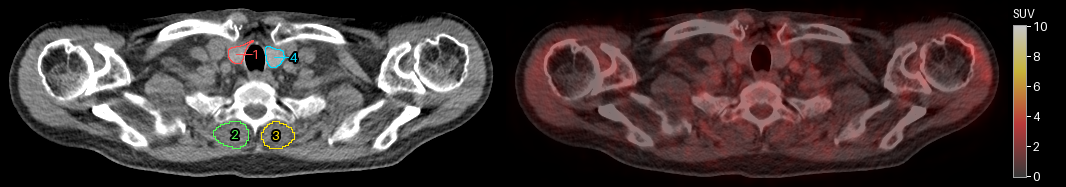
PET/CT with FDG, axial slice; CT on the left, PET fused with CT on the right.
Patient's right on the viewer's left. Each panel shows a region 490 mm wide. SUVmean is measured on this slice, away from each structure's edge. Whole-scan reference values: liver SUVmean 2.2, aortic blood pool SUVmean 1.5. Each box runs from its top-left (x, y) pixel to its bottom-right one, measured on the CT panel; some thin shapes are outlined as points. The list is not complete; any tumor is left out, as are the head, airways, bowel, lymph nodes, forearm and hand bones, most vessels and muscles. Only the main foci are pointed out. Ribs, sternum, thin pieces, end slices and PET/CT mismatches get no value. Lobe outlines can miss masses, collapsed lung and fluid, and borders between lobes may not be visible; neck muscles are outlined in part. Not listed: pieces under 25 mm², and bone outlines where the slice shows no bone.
The slice passes through the thoracic inlet.
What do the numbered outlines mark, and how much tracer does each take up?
1: right thyroid lobe, SUVmean about 1.5, below the liver
2: right deep back muscles, SUVmean about 1.1
3: left deep back muscles, SUVmean about 1.2
4: left thyroid lobe, SUVmean about 1.2, below the liver
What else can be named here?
Left clavicle: (273, 24) to (345, 44); SUVmean about 0.7
Right clavicle: (157, 20) to (237, 42); SUVmean about 0.8
Left humerus: (414, 34) to (469, 91); SUVmean about 0.8
Right humerus: (38, 39) to (94, 101); SUVmean about 0.7
Left scapula: (378, 42) to (426, 95) and outline (403, 103) (418, 108) (418, 114) (398, 127) (396, 137) (386, 147) (373, 147) (375, 139) (402, 111); SUVmean about 1.1
Right scapula: (82, 43) to (129, 96) and outline (107, 101) (128, 125) (145, 136) (145, 146) (125, 141) (116, 123) (93, 112) (93, 106); SUVmean about 1.1
Vertebrae (parts of two levels): (236, 81) to (274, 94) and (213, 97) to (294, 131); SUVmean about 1.6
Right rib: (187, 93) to (223, 113)
Left rib: (282, 97) to (325, 116)